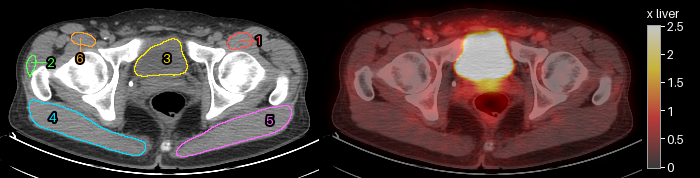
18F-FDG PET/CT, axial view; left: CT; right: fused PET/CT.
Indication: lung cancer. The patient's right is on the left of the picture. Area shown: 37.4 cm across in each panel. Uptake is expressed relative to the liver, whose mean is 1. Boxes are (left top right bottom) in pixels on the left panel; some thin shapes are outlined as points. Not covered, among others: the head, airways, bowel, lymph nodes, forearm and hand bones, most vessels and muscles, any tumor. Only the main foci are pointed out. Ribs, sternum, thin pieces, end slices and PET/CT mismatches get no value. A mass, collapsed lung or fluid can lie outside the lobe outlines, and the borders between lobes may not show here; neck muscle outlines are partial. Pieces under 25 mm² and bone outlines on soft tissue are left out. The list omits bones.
Pelvic level.
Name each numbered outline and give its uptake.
1: left iliopsoas, mean uptake 0.3 times the liver's
2: right gluteus medius
3: urinary bladder, peak above 2.5 times the liver's mean, the top of the scale
4: right gluteus maximus, mean uptake 0.3 times the liver's
5: left gluteus maximus, mean uptake 0.3 times the liver's
6: right iliopsoas, mean uptake 0.4 times the liver's
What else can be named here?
Left external iliac or femoral artery: (214 32 221 39)
Right external iliac or femoral artery: (101 31 108 38)
Left external iliac or femoral vein: (207 36 215 44)
Right external iliac or femoral vein: (108 35 115 41)